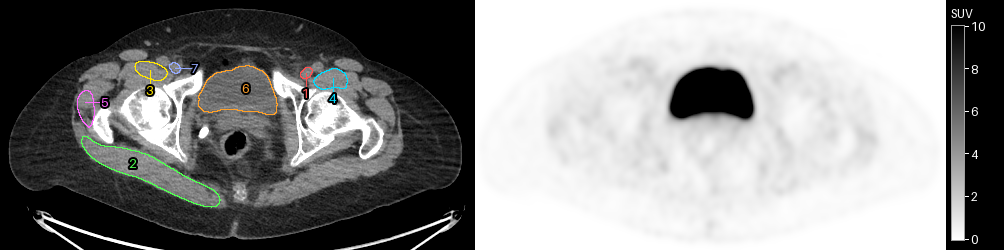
PET/CT with FDG, transverse slice; CT on the left, PET in inverted gray scale on the right.
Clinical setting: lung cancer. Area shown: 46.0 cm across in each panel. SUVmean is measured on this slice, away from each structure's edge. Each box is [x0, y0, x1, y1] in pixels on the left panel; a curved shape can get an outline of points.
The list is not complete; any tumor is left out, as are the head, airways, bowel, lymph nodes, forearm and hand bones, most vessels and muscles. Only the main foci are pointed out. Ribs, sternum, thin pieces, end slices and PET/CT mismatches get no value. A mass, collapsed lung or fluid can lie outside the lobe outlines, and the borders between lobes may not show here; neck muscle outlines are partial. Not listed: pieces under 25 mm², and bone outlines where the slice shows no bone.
Pelvic level.
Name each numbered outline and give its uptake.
1: left femoral vein
2: right gluteus maximus, SUVmean 0.8
3: right iliopsoas, SUVmean 1.1
4: left iliopsoas, SUVmean 1.0
5: right gluteus medius, SUVmean 0.9
6: urinary bladder, peak above SUV 10, the top of the scale
7: right femoral vein
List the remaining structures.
Left femoral artery: [312, 62, 322, 72]
Right femoral artery: [157, 56, 168, 66]
Left gluteus maximus: outline 393,145 398,147 396,156 388,166 375,173 327,185 283,204 266,205 257,199 261,190 310,167 346,159 372,160; SUVmean 0.8
Left hip bone around the acetabulum: outline 274,72 314,91 301,106 300,115 318,131 332,136 328,144 296,165 291,164 299,148 294,106 275,89; SUVmean 1.2
Right hip bone around the acetabulum: outline 198,72 201,72 199,88 181,104 178,145 184,155 182,161 148,141 140,132 159,127 175,115 176,105 163,86; SUVmean 1.3
Coccyx or lowest sacrum: [236, 189, 245, 200]
Left femur: [305, 91, 382, 158]; SUVmean 0.5
Right femur: [117, 86, 170, 132] and [93, 106, 111, 142]; SUVmean 0.6